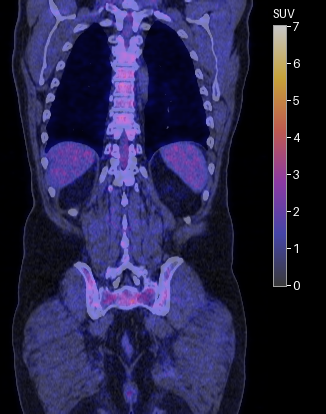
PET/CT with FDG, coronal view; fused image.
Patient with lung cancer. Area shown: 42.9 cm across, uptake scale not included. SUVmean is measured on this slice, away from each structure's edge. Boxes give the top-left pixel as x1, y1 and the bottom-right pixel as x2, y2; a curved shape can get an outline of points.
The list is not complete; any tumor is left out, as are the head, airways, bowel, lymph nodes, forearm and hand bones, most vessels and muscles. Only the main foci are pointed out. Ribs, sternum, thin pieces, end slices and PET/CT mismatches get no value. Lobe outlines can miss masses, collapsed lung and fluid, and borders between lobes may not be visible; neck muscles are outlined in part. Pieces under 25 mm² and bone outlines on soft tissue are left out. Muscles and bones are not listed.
The plane lies in the back part of the trunk.
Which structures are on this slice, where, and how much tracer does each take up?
Liver, x1=47 y1=142 x2=95 y2=188, SUVmean 1.9. Left lower lobe x1=143 y1=34 x2=208 y2=158: SUVmean 0.5. The right lower lobe is at x1=46 y1=49 x2=110 y2=154, SUVmean 0.5. Left upper lobe: x1=148 y1=22 x2=177 y2=36. Right upper lobe x1=71 y1=24 x2=106 y2=51: SUVmean 0.5. Spleen, x1=160 y1=142 x2=208 y2=192, SUVmean 1.9. The aorta is at x1=137 y1=66 x2=149 y2=104.